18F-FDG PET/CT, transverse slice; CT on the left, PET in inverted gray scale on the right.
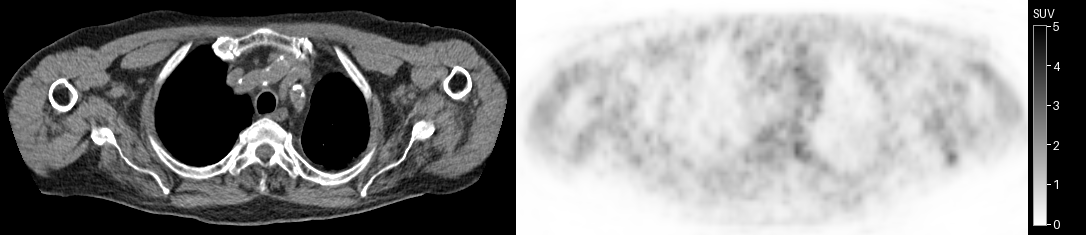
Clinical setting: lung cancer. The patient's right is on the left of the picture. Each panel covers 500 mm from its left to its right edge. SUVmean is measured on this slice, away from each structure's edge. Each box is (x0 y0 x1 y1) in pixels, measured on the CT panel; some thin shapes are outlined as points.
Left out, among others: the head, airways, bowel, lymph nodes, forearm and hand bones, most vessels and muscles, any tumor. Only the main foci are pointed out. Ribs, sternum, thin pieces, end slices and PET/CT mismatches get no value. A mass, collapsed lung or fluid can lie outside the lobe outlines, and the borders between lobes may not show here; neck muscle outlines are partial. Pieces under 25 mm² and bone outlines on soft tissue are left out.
Thoracic level.
Left upper lobe, (301 75 368 168), SUVmean about 0.4. Right upper lobe (157 49 251 165): SUVmean about 0.5. Left deep back muscles, (269 169 297 192), SUVmean about 0.7. The right deep back muscles are at (226 167 257 192), SUVmean about 0.9. The left humerus is at (443 66 471 99), SUVmean about 0.8. Right humerus, (49 78 77 111), SUVmean about 0.7. The left scapula is at outline 422,119 432,120 433,131 424,138 415,139 404,158 377,174 362,195 362,189 375,174 403,156 414,125, SUVmean about 1.6. The right scapula is at outline 93,125 109,128 122,155 138,168 156,174 162,185 168,189 167,192 163,191 152,174 130,165 113,144 97,143 91,135, SUVmean about 1.3. Sternum: (233 29 297 58). Vertebrae (parts of two levels) (244 118 285 140) and (229 143 259 174) and (271 143 297 177) and (260 172 265 191): SUVmean about 1.5. Right ribs: (212 39 220 57) and outline 186,46 190,46 187,52 177,62 170,74 158,83 160,73 167,62 178,50 and outline 241,136 244,144 227,169 199,178 172,169 160,157 151,140 177,163 199,169 223,159 240,144. The left ribs are at outline 337,50 350,61 364,79 370,89 370,95 367,98 343,65 and outline 289,139 294,151 306,163 328,175 353,169 371,154 365,165 345,182 320,183 299,174 296,162 285,147.